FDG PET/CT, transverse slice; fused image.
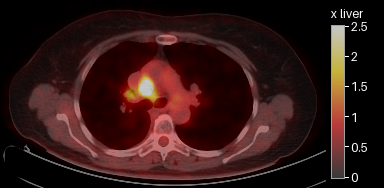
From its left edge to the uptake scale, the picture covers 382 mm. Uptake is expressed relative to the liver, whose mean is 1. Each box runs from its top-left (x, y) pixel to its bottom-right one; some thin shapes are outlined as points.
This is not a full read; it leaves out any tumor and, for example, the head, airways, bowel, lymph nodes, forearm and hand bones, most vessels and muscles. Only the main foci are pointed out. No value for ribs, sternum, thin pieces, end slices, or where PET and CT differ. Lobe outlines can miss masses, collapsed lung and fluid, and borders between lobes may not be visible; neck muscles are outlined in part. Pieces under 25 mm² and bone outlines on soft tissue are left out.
Chest.
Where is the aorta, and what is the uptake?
At (170, 103) to (189, 124) and (142, 62) to (162, 83); mean uptake 0.7 times the liver's.
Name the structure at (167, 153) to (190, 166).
Left deep back muscles, mean uptake 0.4 times the liver's.
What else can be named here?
Right scapula: (57, 113) to (96, 156)
Left lower lobe: (176, 109) to (243, 149); mean uptake 0.2 times the liver's
Right ribs: (82, 59) to (93, 80) and (75, 101) to (80, 118) and (82, 126) to (93, 143) and outline (150, 134) (152, 136) (151, 141) (137, 153) (124, 156) (107, 153) (108, 150) (135, 148) (142, 144)
Left upper lobe: (165, 43) to (252, 122); mean uptake 0.2 times the liver's
Vertebrae (parts of two levels): outline (161, 116) (169, 118) (173, 126) (172, 140) (185, 149) (187, 155) (175, 149) (167, 152) (152, 149) (142, 156) (139, 155) (154, 140) (155, 122) and (161, 152) to (166, 159)
Right upper lobe: (80, 42) to (156, 148); mean uptake 0.3 times the liver's
Sternum: (156, 35) to (176, 44)
Right deep back muscles: (137, 152) to (160, 165)
Pulmonary artery: (165, 73) to (187, 101)
Left scapula: (224, 126) to (267, 162)
Left ribs: (244, 69) to (252, 85) and (253, 100) to (256, 116) and (236, 127) to (247, 141) and outline (175, 134) (190, 148) (200, 151) (218, 151) (220, 153) (212, 156) (201, 156) (189, 152) (176, 143) (174, 140)
A focus of increased uptake lies in the chest, right of the midline, next to the right upper lobe and the aorta, at (126, 76) to (157, 100); peak above 2.5 times the liver's mean, the top of the scale.